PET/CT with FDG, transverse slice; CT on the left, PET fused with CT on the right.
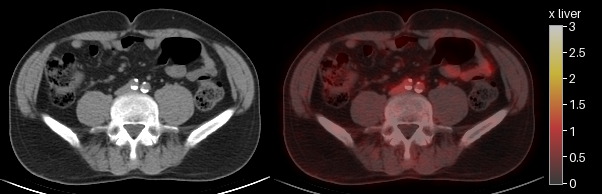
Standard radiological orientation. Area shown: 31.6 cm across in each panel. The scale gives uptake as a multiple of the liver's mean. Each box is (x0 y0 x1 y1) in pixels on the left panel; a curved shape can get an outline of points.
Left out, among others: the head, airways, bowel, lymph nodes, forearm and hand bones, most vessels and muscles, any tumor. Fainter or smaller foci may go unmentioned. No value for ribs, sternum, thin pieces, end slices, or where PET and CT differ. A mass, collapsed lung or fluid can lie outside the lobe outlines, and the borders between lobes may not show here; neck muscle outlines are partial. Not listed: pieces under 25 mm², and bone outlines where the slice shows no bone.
Level of the iliac crests.
Left common iliac artery: (141 82 149 92). Right common iliac artery: (128 79 138 89). The right common iliac vein is at (119 88 124 92). Left deep back muscles, (140 142 184 172), mean uptake 0.3 times the liver's. Right deep back muscles, (82 143 129 172), mean uptake 0.3 times the liver's. Left psoas (156 85 191 123): mean uptake 0.2 times the liver's. Right psoas (77 92 109 125): mean uptake 0.3 times the liver's. Left ilium, outline 227,111 231,111 231,114 222,125 193,144 187,142 195,130, mean uptake 0.3 times the liver's. Right ilium at outline 47,118 68,129 74,134 77,141 72,144 53,130 46,123. Vertebrae (parts of two levels) outline 138,96 146,96 155,103 160,124 177,130 161,132 155,142 146,134 142,135 134,145 132,157 131,144 124,135 111,140 104,130 91,130 107,126 111,122 111,109 118,99 and (140 135 151 144) and (117 136 126 145): mean uptake 0.3 times the liver's.